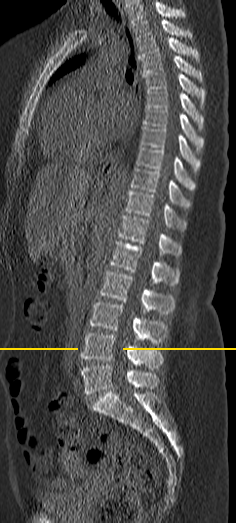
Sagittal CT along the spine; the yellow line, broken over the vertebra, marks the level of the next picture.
The line runs through the body of L4.
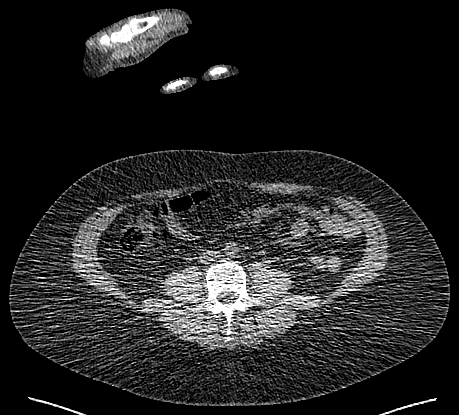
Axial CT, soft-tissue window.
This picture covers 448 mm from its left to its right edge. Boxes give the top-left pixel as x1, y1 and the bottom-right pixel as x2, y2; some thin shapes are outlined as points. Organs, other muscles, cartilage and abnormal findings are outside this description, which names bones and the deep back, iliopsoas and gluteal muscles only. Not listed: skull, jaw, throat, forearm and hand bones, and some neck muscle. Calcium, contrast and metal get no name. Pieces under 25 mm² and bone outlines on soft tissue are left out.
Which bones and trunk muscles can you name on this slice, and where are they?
[{"structure": "L4 vertebra", "location": "x1=200 y1=263 x2=256 y2=322"}, {"structure": "left deep back muscles", "location": "x1=235 y1=305 x2=291 y2=345"}, {"structure": "right deep back muscles", "location": "x1=166 y1=312 x2=225 y2=347"}, {"structure": "left psoas", "location": "x1=249 y1=263 x2=288 y2=298"}, {"structure": "right psoas", "location": "x1=166 y1=268 x2=202 y2=302"}]